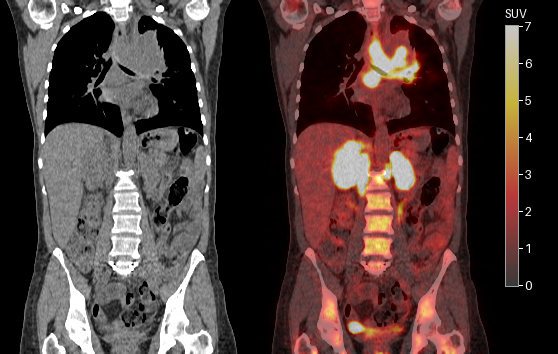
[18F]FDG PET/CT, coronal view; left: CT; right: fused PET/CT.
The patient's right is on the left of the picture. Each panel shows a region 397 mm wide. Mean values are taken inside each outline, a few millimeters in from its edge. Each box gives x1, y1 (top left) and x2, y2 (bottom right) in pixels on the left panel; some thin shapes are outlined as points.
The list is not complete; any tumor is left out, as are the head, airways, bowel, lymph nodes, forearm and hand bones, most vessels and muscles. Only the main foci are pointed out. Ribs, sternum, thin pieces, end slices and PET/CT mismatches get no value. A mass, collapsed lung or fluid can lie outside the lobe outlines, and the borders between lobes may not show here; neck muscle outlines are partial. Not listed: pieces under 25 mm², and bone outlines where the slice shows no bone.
The plane lies in the middle of the trunk.
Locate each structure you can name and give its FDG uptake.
| Structure | Location | Uptake |
|---|---|---|
| left adrenal gland | x1=141 y1=159 x2=143 y2=177 | - |
| liver | x1=43 y1=124 x2=107 y2=248 | - |
| left lower lobe | x1=135 y1=82 x2=202 y2=134 | SUVmean 0.5 |
| right lower lobe | x1=44 y1=75 x2=122 y2=136 | SUVmean 0.5 |
| left upper lobe | x1=138 y1=17 x2=195 y2=95 | SUVmean 0.7 |
| right upper lobe | x1=49 y1=13 x2=113 y2=80 | SUVmean 0.4 |
| pancreas | x1=149 y1=150 x2=166 y2=166 | SUVmean 1.9 |
| spleen | x1=194 y1=146 x2=204 y2=177 | - |
| stomach | x1=140 y1=127 x2=178 y2=151 | SUVmean 1.6; within 1 cm of its outline or inside it: peak SUV 5.8 in this picture |
| myocardium | x1=144 y1=101 x2=157 y2=115 | - |
| left atrium | x1=108 y1=84 x2=134 y2=104 | SUVmean 1.4 |
| aorta | x1=123 y1=39 x2=157 y2=65 and x1=122 y1=124 x2=135 y2=166 | SUVmean 1.6 |
| left iliac or femoral vein | outline 137,266 142,266 143,269 145,270 146,276 152,281 153,284 157,288 157,295 155,295 154,292 152,291 151,287 149,286 148,278 146,278 145,276 138,276 137,274 133,274 132,272 | SUVmean 1.3 |
| right iliac or femoral vein | x1=96 y1=268 x2=110 y2=289 | - |
| inferior vena cava | x1=106 y1=163 x2=112 y2=181 | - |
| left gluteus medius | x1=191 y1=262 x2=213 y2=327 | SUVmean 0.7 |
| right gluteus medius | x1=38 y1=258 x2=63 y2=336 | SUVmean 0.7 |
| left gluteus minimus | x1=183 y1=287 x2=200 y2=329 | SUVmean 0.8 |
| right gluteus minimus | x1=53 y1=287 x2=68 y2=334 | SUVmean 0.7 |
| left iliopsoas | outline 143,215 145,215 146,224 150,230 150,235 162,266 160,282 167,283 173,279 189,262 188,269 181,282 167,299 161,297 149,273 144,269 142,250 144,232 141,228 | SUVmean 0.8 |
| right psoas | x1=91 y1=199 x2=111 y2=282 | SUVmean 0.9 |
| right iliopsoas | outline 65,258 72,264 75,271 89,283 87,295 83,295 74,286 | SUVmean 0.9 |
| left hip bone | outline 194,249 199,251 203,259 197,262 190,273 182,296 182,310 188,323 186,325 174,325 169,330 174,337 173,346 168,347 164,353 158,353 166,302 180,286 189,271 191,255 | SUVmean 2.7 |
| right hip bone | outline 55,247 61,253 73,286 80,292 84,300 84,314 89,326 90,346 93,353 83,351 71,338 71,333 66,325 71,292 69,291 68,277 59,260 53,254 | SUVmean 2.7 |
| left clavicle | x1=156 y1=6 x2=162 y2=12 | - |
| right clavicle | x1=74 y1=7 x2=80 y2=12 | - |
| left femur | x1=167 y1=320 x2=212 y2=353 | SUVmean 2.0 |
| right femur | x1=42 y1=333 x2=64 y2=353 and x1=66 y1=326 x2=79 y2=338 | SUVmean 1.4 |
| left humerus | x1=186 y1=0 x2=208 y2=20 | SUVmean 1.1 |
| right humerus | x1=28 y1=0 x2=55 y2=23 | SUVmean 1.1 |
| right scapula | x1=40 y1=22 x2=51 y2=29 and x1=62 y1=4 x2=67 y2=12 | - |
| vertebrae (parts of 7 levels) | x1=101 y1=0 x2=106 y2=3 and x1=110 y1=0 x2=129 y2=6 and x1=113 y1=7 x2=127 y2=20 and x1=115 y1=170 x2=134 y2=188 and x1=113 y1=193 x2=140 y2=211 and x1=112 y1=215 x2=140 y2=233 and x1=109 y1=236 x2=139 y2=257 and x1=109 y1=260 x2=136 y2=272 | SUVmean 3.9 outside the focus |
| right ribs | x1=106 y1=7 x2=109 y2=12 and x1=83 y1=9 x2=94 y2=18 and x1=63 y1=26 x2=68 y2=33 and x1=52 y1=45 x2=56 y2=50 and x1=47 y1=62 x2=51 y2=70 and x1=44 y1=81 x2=47 y2=87 and x1=44 y1=96 x2=47 y2=102 and x1=43 y1=109 x2=45 y2=119 and x1=41 y1=135 x2=43 y2=143 and x1=38 y1=157 x2=40 y2=168 and x1=43 y1=185 x2=45 y2=194 | - |
| left ribs | x1=152 y1=17 x2=164 y2=23 and x1=174 y1=30 x2=181 y2=35 and x1=187 y1=47 x2=190 y2=51 and x1=191 y1=62 x2=195 y2=72 and x1=196 y1=82 x2=199 y2=91 and x1=198 y1=99 x2=201 y2=106 and x1=201 y1=114 x2=204 y2=124 and x1=204 y1=135 x2=207 y2=143 and x1=207 y1=155 x2=209 y2=164 and x1=205 y1=185 x2=207 y2=192 | - |
Increased uptake in the chest, left of the midline, next to the left upper lobe and the aorta covers x1=107 y1=30 x2=168 y2=87 (peak above SUV 7, the top of the scale). Focal uptake in the spine, at x1=116 y1=197 x2=136 y2=207: peak SUV 4.8 in this picture.
Further areas of uptake in the abdomen or pelvis: x1=79 y1=140 x2=117 y2=196, x1=122 y1=152 x2=162 y2=190, x1=96 y1=322 x2=122 y2=334, x1=146 y1=202 x2=150 y2=214 and x1=143 y1=328 x2=146 y2=329; brightest of these: peak above SUV 7, the top of the scale.